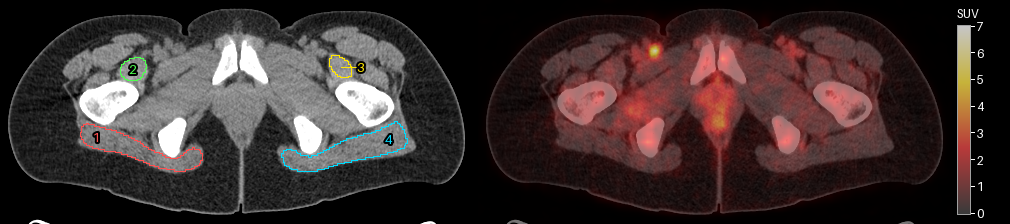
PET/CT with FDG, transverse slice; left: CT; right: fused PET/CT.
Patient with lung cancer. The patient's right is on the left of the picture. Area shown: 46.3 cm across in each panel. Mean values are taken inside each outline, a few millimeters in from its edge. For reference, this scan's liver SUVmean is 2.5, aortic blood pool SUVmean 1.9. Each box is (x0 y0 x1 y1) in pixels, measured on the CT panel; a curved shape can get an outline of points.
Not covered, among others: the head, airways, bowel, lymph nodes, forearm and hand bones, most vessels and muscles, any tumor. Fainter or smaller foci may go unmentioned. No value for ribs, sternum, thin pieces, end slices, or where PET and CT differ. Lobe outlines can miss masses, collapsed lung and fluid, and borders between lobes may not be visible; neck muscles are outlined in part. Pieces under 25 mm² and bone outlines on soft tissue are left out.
Pelvic level.
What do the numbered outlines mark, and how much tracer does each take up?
1: right gluteus maximus, SUVmean 0.7
2: right iliopsoas, SUVmean 1.2
3: left iliopsoas, SUVmean 1.0
4: left gluteus maximus, SUVmean 0.6
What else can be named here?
Left ischium: (294 117 320 152); SUVmean 1.7
Left pubic bone: (240 41 267 83); SUVmean 1.8
Right ischium: (158 118 185 156); SUVmean 1.9
Right pubic body: (212 41 236 85); SUVmean 2.1
Left femur: (335 81 393 126); SUVmean 1.4
Right femur: (80 81 138 124); SUVmean 1.4
There is also increased uptake at (172 46 180 56) (peak SUV 6.7 in this picture), outside the named organs.